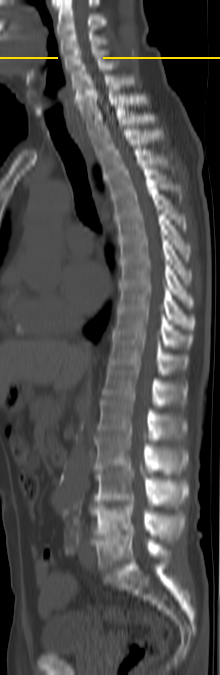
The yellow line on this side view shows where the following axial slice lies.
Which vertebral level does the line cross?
Level: C4.
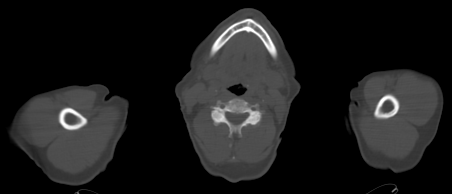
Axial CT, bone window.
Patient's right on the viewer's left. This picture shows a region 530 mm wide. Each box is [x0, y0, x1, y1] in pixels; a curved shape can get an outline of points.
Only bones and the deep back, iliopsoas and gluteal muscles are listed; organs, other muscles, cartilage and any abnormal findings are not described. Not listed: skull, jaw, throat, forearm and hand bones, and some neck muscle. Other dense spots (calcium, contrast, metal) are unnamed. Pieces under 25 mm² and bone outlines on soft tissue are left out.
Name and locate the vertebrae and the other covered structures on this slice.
Labeled structures:
- C4 vertebra: [211, 99, 264, 137]
- Left humerus: [375, 93, 400, 118]
- Right humerus: [58, 107, 86, 130]